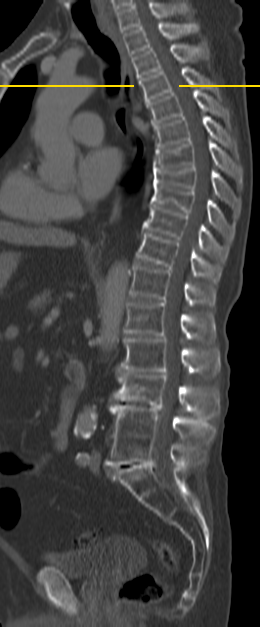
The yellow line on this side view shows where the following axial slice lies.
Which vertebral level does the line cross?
The line runs through the body of T4.
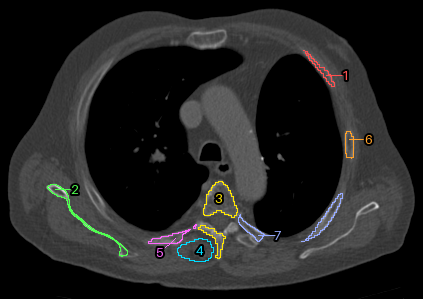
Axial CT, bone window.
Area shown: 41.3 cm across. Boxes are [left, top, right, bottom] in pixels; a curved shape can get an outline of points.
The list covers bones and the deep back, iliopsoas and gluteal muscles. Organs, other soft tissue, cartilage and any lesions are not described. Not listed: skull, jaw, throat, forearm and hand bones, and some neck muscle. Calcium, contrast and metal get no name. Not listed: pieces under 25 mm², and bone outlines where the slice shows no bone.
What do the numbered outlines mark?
1: left 3rd rib
2: right scapula
3: T4 vertebra
4: right deep back muscles
5: right 5th rib
6: left 4th rib
7: left 5th rib
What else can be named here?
Part of T5: [237, 235, 256, 246] and [224, 222, 237, 232] and [201, 222, 213, 227]
Right 3rd rib: outline 111,61 91,94 86,105 82,129 77,133 81,96 98,71
Right 4th rib: [84, 181, 111, 220]
Sternum: [188, 29, 226, 47]
Left scapula: outline 372,201 376,202 378,207 361,214 345,236 304,257 300,256 307,249 323,246 345,233 352,226 357,211
Left deep back muscles: [224, 241, 257, 264]